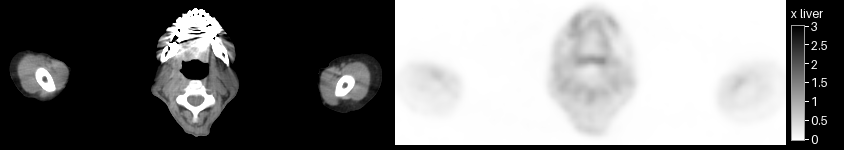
FDG PET/CT, transverse slice; left: CT; right: PET, darker meaning more uptake.
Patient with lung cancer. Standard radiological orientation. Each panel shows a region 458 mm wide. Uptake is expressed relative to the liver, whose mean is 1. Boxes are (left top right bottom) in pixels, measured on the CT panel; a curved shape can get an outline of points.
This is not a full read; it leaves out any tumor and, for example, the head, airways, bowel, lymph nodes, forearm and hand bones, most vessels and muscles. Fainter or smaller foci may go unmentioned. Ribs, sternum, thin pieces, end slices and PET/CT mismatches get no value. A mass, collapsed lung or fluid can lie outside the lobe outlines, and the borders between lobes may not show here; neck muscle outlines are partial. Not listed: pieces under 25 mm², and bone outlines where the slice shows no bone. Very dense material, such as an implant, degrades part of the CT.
Level of the upper cervical spine.
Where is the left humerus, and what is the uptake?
At (336 75 354 95); mean uptake 0.5 times the liver's.
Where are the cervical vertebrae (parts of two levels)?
At (190 80 200 88) and outline 187,87 192,90 202,87 210,90 206,90 205,93 211,95 214,100 213,104 197,113 196,121 193,121 192,111 177,102 177,97 183,95 185,93 183,89.
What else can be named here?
Right humerus: (36 68 54 90); mean uptake 0.5 times the liver's